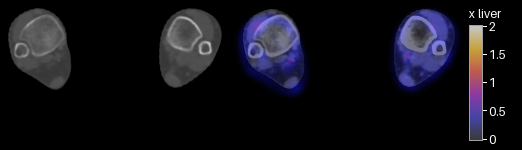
18F-FDG PET/CT, axial view (bone window); left: CT; right: fused PET/CT.
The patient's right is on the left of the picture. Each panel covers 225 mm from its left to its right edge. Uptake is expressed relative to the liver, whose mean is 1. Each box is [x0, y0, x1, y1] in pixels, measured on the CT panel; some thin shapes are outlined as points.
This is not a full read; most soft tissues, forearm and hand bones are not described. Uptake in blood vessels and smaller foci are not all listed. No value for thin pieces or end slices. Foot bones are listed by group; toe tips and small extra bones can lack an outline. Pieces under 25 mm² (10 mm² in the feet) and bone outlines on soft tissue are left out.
The slice passes through the lower legs.
| Structure | Location | Uptake |
|---|---|---|
| left fibula | [197, 40, 211, 55] | - |
| right fibula | [14, 41, 29, 57] | - |
| left tibia | [166, 16, 202, 52] | mean uptake 0.1 times the liver's |
| right tibia | [20, 15, 63, 56] | mean uptake 0.1 times the liver's |